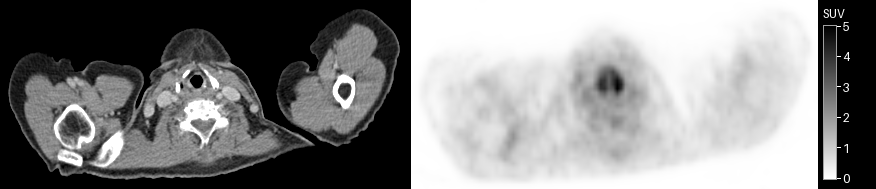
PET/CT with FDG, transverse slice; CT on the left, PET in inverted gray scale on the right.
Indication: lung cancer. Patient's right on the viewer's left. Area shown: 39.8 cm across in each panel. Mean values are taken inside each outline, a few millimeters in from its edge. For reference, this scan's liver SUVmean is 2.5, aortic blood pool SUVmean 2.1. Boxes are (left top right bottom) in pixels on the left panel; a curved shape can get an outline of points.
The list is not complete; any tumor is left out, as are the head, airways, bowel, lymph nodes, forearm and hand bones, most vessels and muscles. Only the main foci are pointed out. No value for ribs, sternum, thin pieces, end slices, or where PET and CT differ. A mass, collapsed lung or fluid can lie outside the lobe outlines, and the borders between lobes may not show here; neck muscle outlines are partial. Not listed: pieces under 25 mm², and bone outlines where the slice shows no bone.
Lower neck.
Left paraspinal muscles (part), (213 134 230 153), mean SUV 1.2. Right paraspinal muscles (part), (173 136 196 155), mean SUV 1.3. Right clavicle (97 131 123 165): mean SUV 0.9. The left humerus is at (333 74 354 108), mean SUV 0.7. Right humerus, (54 104 94 149), mean SUV 0.8. Right scapula, (59 147 81 165), mean SUV 0.7. The cervical vertebra is at outline 202,102 218,106 218,121 227,122 214,129 202,145 199,134 182,129 177,119 184,122 188,118 185,108 190,103, mean SUV 1.8.
There is a focus of increased uptake in the lower neck, near the midline, in front of the spine (peak above the display maximum of SUV 5), at (199 71 211 93). There is a focus of increased uptake in the lower neck, right of the midline, in front of the spine (SUV up to 4.2 here), at (187 75 196 91).